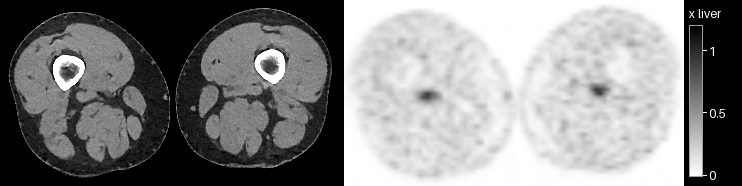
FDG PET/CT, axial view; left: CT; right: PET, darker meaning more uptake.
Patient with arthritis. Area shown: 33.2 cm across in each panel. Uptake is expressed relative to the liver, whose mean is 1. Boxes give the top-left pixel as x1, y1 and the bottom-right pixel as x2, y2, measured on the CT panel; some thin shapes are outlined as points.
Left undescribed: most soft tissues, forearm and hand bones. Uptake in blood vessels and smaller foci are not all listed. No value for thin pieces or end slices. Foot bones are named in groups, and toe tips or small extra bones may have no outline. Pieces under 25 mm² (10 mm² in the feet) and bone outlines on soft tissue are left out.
Thighs.
| Structure | Location | Uptake |
|---|---|---|
| left femur | x1=255 y1=48 x2=285 y2=83 | mean uptake 0.1 times the liver's |
| right femur | x1=53 y1=54 x2=84 y2=89 | mean uptake 0.1 times the liver's |